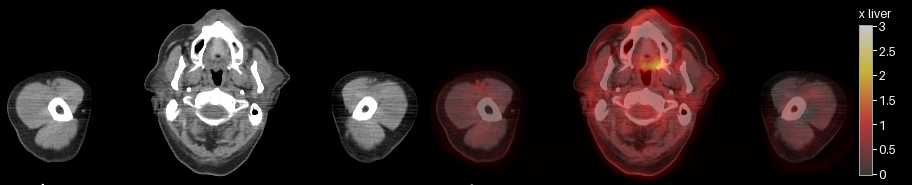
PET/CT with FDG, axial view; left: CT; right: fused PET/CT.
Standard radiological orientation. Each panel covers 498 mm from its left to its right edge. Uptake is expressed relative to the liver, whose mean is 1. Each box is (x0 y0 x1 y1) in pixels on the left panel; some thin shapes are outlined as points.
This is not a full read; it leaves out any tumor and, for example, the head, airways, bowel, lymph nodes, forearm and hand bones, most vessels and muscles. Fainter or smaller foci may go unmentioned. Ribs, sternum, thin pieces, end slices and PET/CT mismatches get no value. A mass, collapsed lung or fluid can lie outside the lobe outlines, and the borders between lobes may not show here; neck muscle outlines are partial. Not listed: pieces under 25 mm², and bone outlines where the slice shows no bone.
Level of the upper cervical spine.
Left humerus: (353 97 376 119). Right humerus at (49 98 71 120). Cervical vertebrae (parts of two levels): outline 215,89 234,99 246,101 247,105 233,111 228,120 215,124 208,123 199,118 195,111 202,118 210,121 227,118 230,114 221,103 222,96 213,91 and (183 92 211 107) and (211 94 220 104).
A focus of increased uptake lies at the level of the upper neck, left of the midline, in front of the spine, at (211 59 235 70); up to 1.9 x liver.